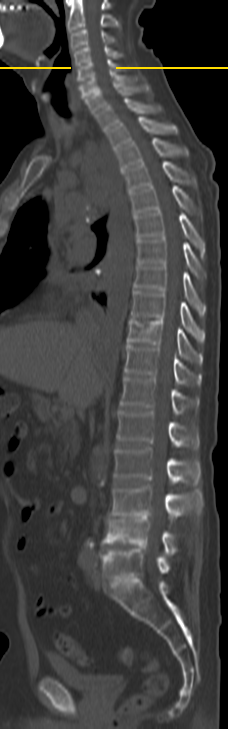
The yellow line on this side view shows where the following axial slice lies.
The line crosses the C5 vertebral body.
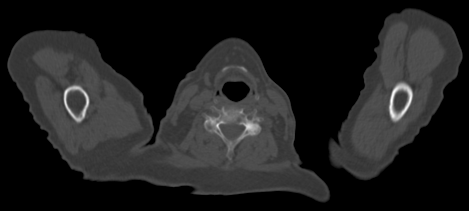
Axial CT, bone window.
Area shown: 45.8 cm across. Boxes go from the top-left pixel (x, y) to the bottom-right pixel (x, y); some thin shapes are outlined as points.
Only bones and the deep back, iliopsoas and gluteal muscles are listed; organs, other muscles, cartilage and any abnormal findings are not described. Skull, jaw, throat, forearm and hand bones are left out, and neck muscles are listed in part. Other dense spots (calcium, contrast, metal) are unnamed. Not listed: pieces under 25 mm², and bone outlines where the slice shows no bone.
| Structure | Location |
|---|---|
| C5 vertebra | outline (211, 107) (242, 110) (245, 114) (256, 110) (256, 116) (261, 117) (256, 122) (261, 130) (256, 135) (243, 136) (231, 150) (230, 159) (226, 156) (228, 147) (222, 137) (203, 126) (205, 116) (219, 116) |
| left humerus | (388, 82) to (412, 123) |
| right humerus | (64, 85) to (89, 123) |
| left deep back muscles (part) | (241, 152) to (246, 157) |